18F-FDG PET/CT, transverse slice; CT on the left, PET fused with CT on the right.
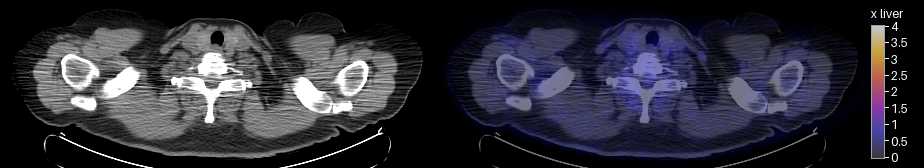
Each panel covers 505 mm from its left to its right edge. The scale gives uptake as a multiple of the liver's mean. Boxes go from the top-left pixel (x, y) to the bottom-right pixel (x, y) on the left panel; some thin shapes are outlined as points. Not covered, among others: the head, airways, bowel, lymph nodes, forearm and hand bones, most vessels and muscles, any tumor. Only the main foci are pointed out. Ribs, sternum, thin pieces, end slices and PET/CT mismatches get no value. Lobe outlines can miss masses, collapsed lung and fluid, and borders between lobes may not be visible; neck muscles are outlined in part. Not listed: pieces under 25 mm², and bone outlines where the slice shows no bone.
The slice passes through the thoracic inlet.
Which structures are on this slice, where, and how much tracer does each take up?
The left thyroid lobe is at (225, 32) to (236, 49). Right thyroid lobe at (199, 31) to (211, 49). The left deep back muscles are at (216, 95) to (238, 118), mean uptake 0.4 times the liver's. The right deep back muscles are at (181, 92) to (204, 116), mean uptake 0.5 times the liver's. Left clavicle, (296, 78) to (331, 112), mean uptake 0.3 times the liver's. Right clavicle, (99, 69) to (137, 97), mean uptake 0.3 times the liver's. Left humerus (337, 59) to (368, 95): mean uptake 0.3 times the liver's. Right humerus (61, 54) to (97, 90): mean uptake 0.3 times the liver's. Left scapula: (332, 96) to (350, 112). Right scapula: (72, 91) to (94, 108). The vertebrae (parts of three levels) are at (206, 53) to (218, 55) and (197, 56) to (242, 75) and outline (181, 77) (198, 78) (207, 90) (214, 91) (211, 122) (205, 121) (208, 93) (204, 90) (178, 86) and (219, 79) to (245, 90) and (214, 88) to (222, 95), mean uptake 0.6 times the liver's. Right rib: (171, 77) to (181, 83). Left rib at (243, 80) to (251, 86).